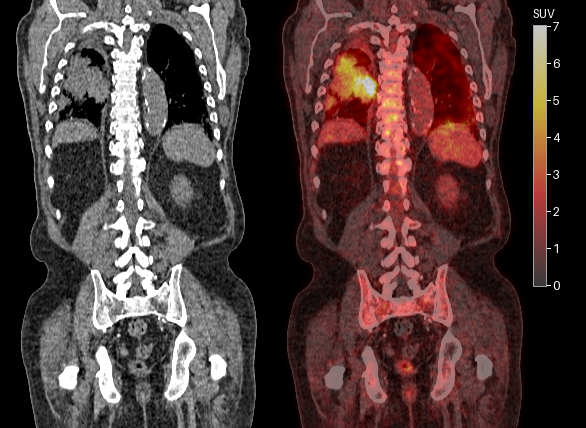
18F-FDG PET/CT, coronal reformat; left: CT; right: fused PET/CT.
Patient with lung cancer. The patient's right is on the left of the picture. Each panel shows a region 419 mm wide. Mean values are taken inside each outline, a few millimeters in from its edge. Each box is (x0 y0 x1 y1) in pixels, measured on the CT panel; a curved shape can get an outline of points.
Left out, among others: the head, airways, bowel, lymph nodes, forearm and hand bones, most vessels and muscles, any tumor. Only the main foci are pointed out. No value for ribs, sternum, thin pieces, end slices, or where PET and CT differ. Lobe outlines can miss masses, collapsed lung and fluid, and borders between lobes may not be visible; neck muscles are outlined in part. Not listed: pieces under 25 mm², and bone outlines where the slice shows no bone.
The plane lies in the back part of the trunk.
[{"structure": "left kidney", "location": "(171 175 191 204)", "uptake": "SUVmean 1.7"}, {"structure": "liver", "location": "(52 122 95 145)", "uptake": "SUVmean 2.3"}, {"structure": "left lower lobe", "location": "(150 34 159 42)"}, {"structure": "left upper lobe", "location": "outline 157,24 164,24 171,28 187,45 192,54 203,89 185,60 171,52 162,39 156,33 153,33", "uptake": "SUVmean 1.8"}, {"structure": "right upper lobe", "location": "(73 41 101 61)"}, {"structure": "spleen", "location": "(162 126 213 166)", "uptake": "SUVmean 2.6"}, {"structure": "aorta", "location": "(143 68 167 136)", "uptake": "SUVmean 1.9"}, {"structure": "left deep back muscles", "location": "(150 238 168 269) and (132 0 150 20)", "uptake": "SUVmean 1.1"}, {"structure": "right deep back muscles", "location": "(96 237 119 275) and (104 0 123 25)", "uptake": "SUVmean 0.9"}, {"structure": "left gluteus maximus", "location": "(225 310 239 378) and (214 396 224 421)", "uptake": "SUVmean 0.8"}, {"structure": "right gluteus maximus", "location": "(41 302 68 374) and (70 411 76 427)", "uptake": "SUVmean 0.7"}, {"structure": "left gluteus medius", "location": "(180 268 227 348)", "uptake": "SUVmean 0.7"}, {"structure": "right gluteus medius", "location": "(75 274 93 329)", "uptake": "SUVmean 0.8"}, {"structure": "left psoas", "location": "(144 186 154 205)"}, {"structure": "right psoas", "location": "(108 193 111 196)"}, {"structure": "left hip bone", "location": "(165 332 194 399)", "uptake": "SUVmean 1.2"}, {"structure": "left ilium", "location": "(169 265 184 324)", "uptake": "SUVmean 1.8"}, {"structure": "right hip bone", "location": "(96 347 119 403)", "uptake": "SUVmean 1.3"}, {"structure": "right ilium", "location": "(91 270 109 329)", "uptake": "SUVmean 2.2"}, {"structure": "sacrum", "location": "(107 282 168 326)", "uptake": "SUVmean 2.0"}, {"structure": "left femur", "location": "(210 355 225 380)", "uptake": "SUVmean 0.3"}, {"structure": "right femur", "location": "(59 366 77 388)"}, {"structure": "left scapula", "location": "outline 204,2 207,2 208,6 208,20 213,34 218,61 220,67 224,71 224,93 223,97 221,98 219,98 219,84 216,76 216,56 214,52 213,39 210,28 207,21 199,12 189,10 190,6 196,6 197,8 199,8", "uptake": "SUVmean 0.8"}, {"structure": "right scapula", "location": "outline 49,0 54,0 57,10 60,13 68,13 69,11 78,11 79,13 80,11 82,11 84,13 84,18 82,18 81,14 76,14 72,18 63,18 60,23 59,29 55,33 51,34 46,47 45,67 42,69 42,83 44,87 42,93 40,93 41,68 44,61 44,49 46,41 48,40 51,32 58,25 57,13 51,7"}, {"structure": "vertebrae (parts of 18 levels)", "location": "(126 6 130 12) and (122 17 132 23) and (105 23 123 37) and (129 23 143 31) and (117 36 121 46) and (130 36 138 52) and (116 53 138 67) and (115 66 135 80) and (115 81 135 95) and (115 98 137 110) and (113 113 138 127) and (115 128 135 142) and (115 143 123 155) and (127 143 138 157) and (115 160 121 174) and (130 160 140 174) and (133 178 140 190) and (117 180 121 190) and (115 199 123 211) and (138 199 142 209) and (113 216 128 247) and outline 140,216 142,216 144,220 152,220 154,222 154,226 140,229 139,236 142,245 140,245 139,238 136,236 135,232 136,223 and (143 235 149 245) and (115 238 119 247) and (119 246 147 266) and (149 255 152 262) and (116 265 152 282) and (113 278 116 281) and (141 280 149 288) and (118 283 129 290)", "uptake": "SUVmean 2.8 away from the foci"}, {"structure": "right ribs", "location": "(84 23 103 31) and (105 36 114 44) and (65 43 73 52) and (112 47 117 57) and (58 60 67 68) and (113 62 116 70) and (54 73 62 82) and (112 77 114 83) and (51 86 59 97) and (112 94 114 100) and (49 103 55 114) and (110 107 114 117) and (46 120 51 130) and (110 122 114 132) and (109 141 113 153) and (46 146 50 155) and (110 163 114 174) and (48 176 52 187) and (56 208 60 217)"}, {"structure": "left ribs", "location": "(143 24 148 29) and (183 32 190 40) and (137 36 142 52) and (194 49 199 57) and (137 51 140 59) and (199 66 205 74) and (204 83 210 91) and (207 98 213 106) and (210 113 215 121) and (138 124 140 130) and (214 130 218 140) and (138 139 142 147) and (216 148 220 159) and (141 158 144 166) and (220 178 223 187)"}]
Increased uptake in the chest, right of the midline, next to the right upper lobe covers (69 54 112 97) (peak above SUV 7, the top of the scale). There is a focus of increased uptake in the spine (peak SUV 5.0 in this picture), at (123 115 129 121). Focal uptake in the spine, at (132 161 134 164): peak SUV 4.4 in this picture.